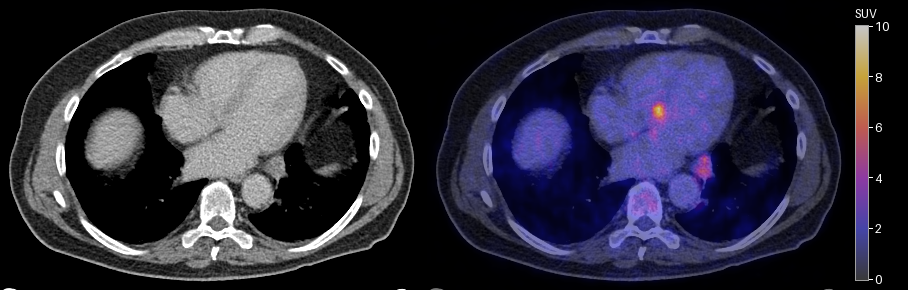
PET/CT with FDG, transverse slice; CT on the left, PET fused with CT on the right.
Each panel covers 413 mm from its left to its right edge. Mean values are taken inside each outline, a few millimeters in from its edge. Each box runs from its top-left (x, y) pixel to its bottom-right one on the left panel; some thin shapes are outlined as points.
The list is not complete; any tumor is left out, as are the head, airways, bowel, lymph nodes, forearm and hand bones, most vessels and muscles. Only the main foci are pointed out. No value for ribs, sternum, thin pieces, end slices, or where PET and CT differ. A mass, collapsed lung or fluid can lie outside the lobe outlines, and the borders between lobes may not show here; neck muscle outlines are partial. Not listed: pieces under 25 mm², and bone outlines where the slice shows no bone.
Level of the lung bases and upper abdomen.
The liver is at (91, 114) to (134, 162). Left lower lobe (249, 120) to (368, 242): SUVmean 0.8. The right lower lobe is at (66, 126) to (205, 243), SUVmean 0.8. Right middle lobe (71, 55) to (161, 137): SUVmean 0.5. Left upper lobe at (329, 91) to (365, 123). The myocardium is at outline (274, 55) (285, 55) (298, 61) (307, 78) (307, 100) (293, 134) (278, 148) (263, 150) (262, 144) (279, 134) (296, 105) (299, 80) (291, 66) (287, 63) (269, 66) (239, 110) (225, 116) (222, 112) (246, 75), SUVmean 2.1. Left atrium (189, 127) to (261, 173): SUVmean 1.9. Right atrium, (162, 89) to (214, 142), SUVmean 1.7. Left ventricle (223, 64) to (298, 143): SUVmean 2.0. The right ventricle is at (191, 50) to (273, 114), SUVmean 1.7. Aorta, (242, 175) to (271, 208), SUVmean 1.9. Left deep back muscles (220, 240) to (270, 262): SUVmean 0.9. The right deep back muscles are at (162, 240) to (210, 262), SUVmean 1.0. Right scapula at (54, 191) to (64, 206). Sternum at (205, 30) to (239, 43). The vertebrae (parts of two levels) are at (182, 183) to (251, 248) and (212, 246) to (218, 256), SUVmean 2.5. The right ribs are at (95, 54) to (128, 77) and (65, 97) to (77, 120) and (57, 146) to (65, 174) and outline (82, 220) (126, 248) (145, 251) (144, 253) (126, 254) (108, 247) (92, 236). Left ribs at (328, 57) to (348, 74) and (360, 91) to (371, 108) and (369, 134) to (378, 159) and outline (359, 198) (361, 202) (358, 208) (344, 227) (318, 247) (288, 250) (302, 248) (321, 237) (342, 219).
There is a focus of increased uptake in the chest, left of the midline, next to the left lower lobe (peak SUV 5.3 in this picture), at (270, 155) to (282, 176).